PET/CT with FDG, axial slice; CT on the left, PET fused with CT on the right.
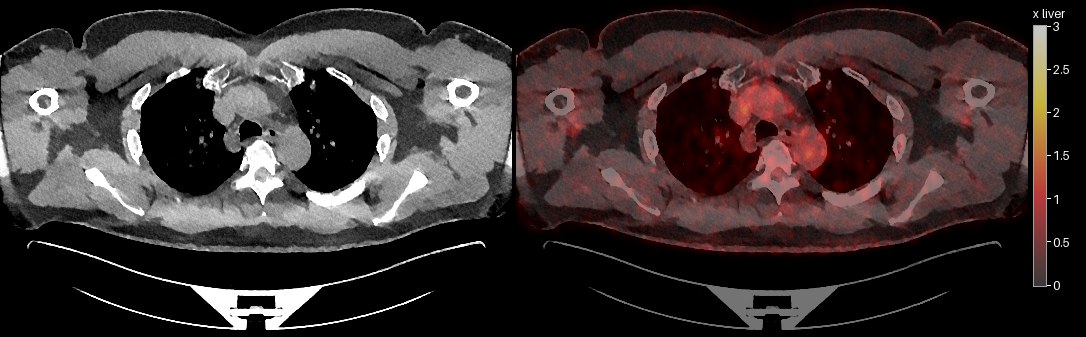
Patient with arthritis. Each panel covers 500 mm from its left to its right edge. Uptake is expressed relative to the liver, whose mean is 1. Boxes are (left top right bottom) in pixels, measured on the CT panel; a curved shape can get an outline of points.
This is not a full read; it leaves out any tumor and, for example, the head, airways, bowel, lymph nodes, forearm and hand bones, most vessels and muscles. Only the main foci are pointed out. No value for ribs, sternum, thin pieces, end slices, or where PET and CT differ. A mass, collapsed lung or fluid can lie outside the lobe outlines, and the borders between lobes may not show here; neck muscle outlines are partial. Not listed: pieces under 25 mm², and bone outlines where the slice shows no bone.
Thoracic level.
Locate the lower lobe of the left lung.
At (296 166 349 193).
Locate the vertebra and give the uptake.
Outline 261,141 271,148 275,170 270,173 259,167 251,177 262,184 269,180 281,181 280,187 273,188 263,203 252,188 241,187 238,183 232,187 236,180 249,173 247,152 250,146; about 0.5 x liver.
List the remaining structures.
Right paraspinal muscles: (224 190 259 220); about 0.3 x liver
Upper lobe of the right lung: (140 75 241 194); about 0.3 x liver
Right humerus: (29 86 57 114); about 0.2 x liver
Left scapula: outline 416,171 421,172 427,182 420,190 408,194 398,204 390,219 376,223 376,218 383,217 401,197; about 0.3 x liver
Left humerus: (448 77 479 107); about 0.2 x liver
Left paraspinal muscles: (268 190 303 220); about 0.4 x liver
Sternum: (226 62 284 81)
Aorta: (276 126 311 170) and (233 88 269 117); about 0.8 x liver
Left ribs: (285 64 303 84) and (326 67 351 83) and (371 96 387 118) and (377 135 390 160) and (306 181 364 205)
Upper lobe of the left lung: (290 72 377 182); about 0.2 x liver
Right ribs: (203 67 225 87) and (167 69 190 82) and (132 84 150 108) and (127 129 140 163) and (239 160 246 172)
Right scapula: outline 90,168 99,169 120,199 127,206 140,209 142,214 133,213 106,188 93,185 86,176; about 0.3 x liver